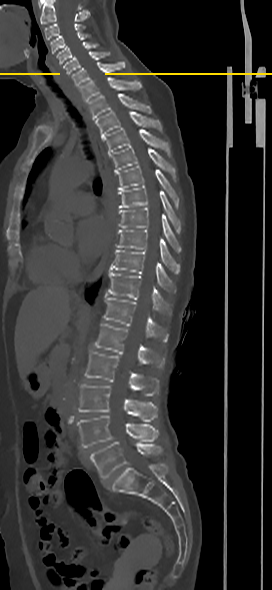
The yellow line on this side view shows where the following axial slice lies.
The line runs through the body of C7.
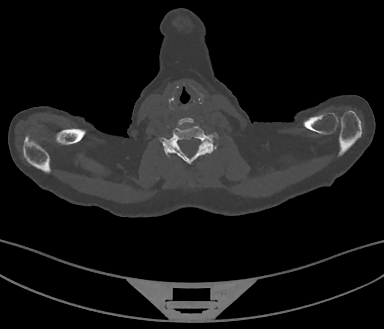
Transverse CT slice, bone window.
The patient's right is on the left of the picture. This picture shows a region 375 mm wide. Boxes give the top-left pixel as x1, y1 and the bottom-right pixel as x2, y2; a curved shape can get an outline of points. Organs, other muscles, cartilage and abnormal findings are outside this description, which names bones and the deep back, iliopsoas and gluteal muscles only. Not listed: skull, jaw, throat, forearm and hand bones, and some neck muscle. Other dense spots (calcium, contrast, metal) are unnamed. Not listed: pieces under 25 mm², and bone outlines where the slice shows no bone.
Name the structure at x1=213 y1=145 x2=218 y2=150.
Part of T1.
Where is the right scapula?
At x1=24 y1=128 x2=55 y2=175.
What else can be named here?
C7: x1=159 y1=125 x2=216 y2=160
Right clavicle: x1=51 y1=127 x2=89 y2=144
Right paraspinal muscles (part): x1=159 y1=159 x2=185 y2=182
Left paraspinal muscles (part): x1=196 y1=156 x2=222 y2=182
Left clavicle: x1=299 y1=115 x2=338 y2=132
Part of C6: x1=180 y1=118 x2=190 y2=123
Left scapula: x1=333 y1=110 x2=362 y2=160